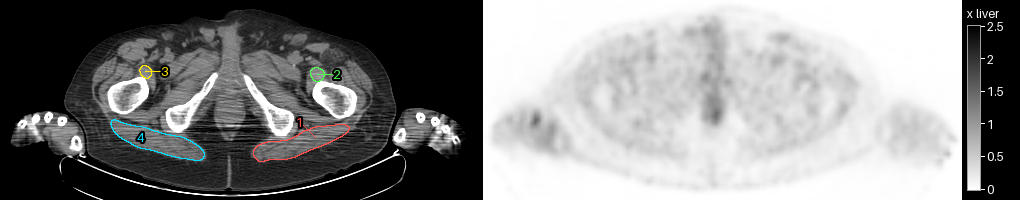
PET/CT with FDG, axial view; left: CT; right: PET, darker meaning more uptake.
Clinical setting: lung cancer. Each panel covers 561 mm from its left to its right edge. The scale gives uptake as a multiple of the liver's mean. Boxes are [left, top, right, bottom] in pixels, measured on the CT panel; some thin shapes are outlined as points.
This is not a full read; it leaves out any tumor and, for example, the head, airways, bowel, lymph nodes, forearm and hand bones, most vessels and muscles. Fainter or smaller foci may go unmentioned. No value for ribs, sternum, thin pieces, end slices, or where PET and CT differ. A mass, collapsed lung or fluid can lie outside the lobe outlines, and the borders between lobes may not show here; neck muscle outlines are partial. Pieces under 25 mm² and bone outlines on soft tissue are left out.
Pelvic level.
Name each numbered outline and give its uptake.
1: left gluteus maximus, about 0.4 x liver
2: left iliopsoas muscle
3: right iliopsoas muscle
4: right gluteus maximus, about 0.4 x liver
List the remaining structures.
Left ischiopubic ramus and ischium: outline 243,74 270,104 292,114 292,125 284,136 277,136 272,131 249,91; about 0.4 x liver
Right ischiopubic ramus and ischium: outline 215,73 217,76 213,84 193,112 187,126 181,132 173,131 167,122 166,111 187,103; about 0.4 x liver
Left femur: [313, 81, 357, 118]; about 0.3 x liver
Right femur: [107, 77, 148, 114]; about 0.4 x liver